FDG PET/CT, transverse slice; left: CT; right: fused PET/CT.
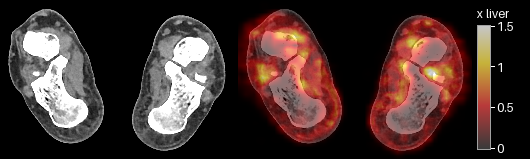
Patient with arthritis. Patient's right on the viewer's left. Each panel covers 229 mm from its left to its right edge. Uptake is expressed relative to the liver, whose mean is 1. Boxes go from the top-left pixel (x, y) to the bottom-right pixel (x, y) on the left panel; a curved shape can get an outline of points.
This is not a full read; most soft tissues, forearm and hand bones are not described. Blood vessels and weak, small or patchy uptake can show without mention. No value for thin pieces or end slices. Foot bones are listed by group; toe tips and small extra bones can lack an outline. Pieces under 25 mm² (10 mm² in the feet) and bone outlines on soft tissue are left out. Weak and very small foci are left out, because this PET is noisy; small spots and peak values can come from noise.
The slice passes through the ankles or feet.
Left tarsal bones (148, 36) to (209, 133): about 0.2 x liver away from the focus. The right tarsal bones are at (23, 31) to (88, 127), about 0.3 x liver.
There is a focus of increased uptake in the left tarsal bones (peak above the display maximum of 1.5 x liver), at (186, 67) to (202, 79). Blood vessels and other physiologic uptake can look like this, as can disease.